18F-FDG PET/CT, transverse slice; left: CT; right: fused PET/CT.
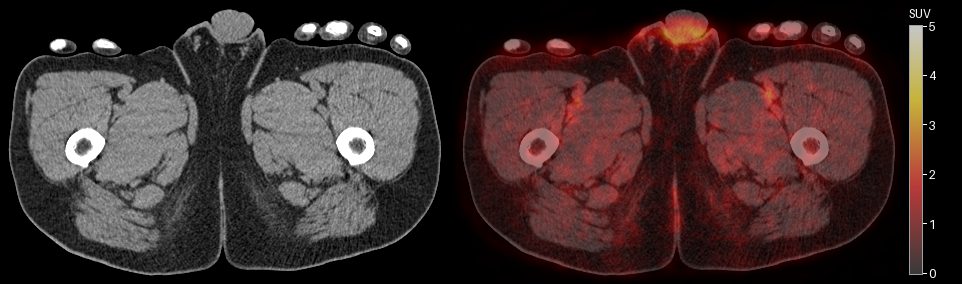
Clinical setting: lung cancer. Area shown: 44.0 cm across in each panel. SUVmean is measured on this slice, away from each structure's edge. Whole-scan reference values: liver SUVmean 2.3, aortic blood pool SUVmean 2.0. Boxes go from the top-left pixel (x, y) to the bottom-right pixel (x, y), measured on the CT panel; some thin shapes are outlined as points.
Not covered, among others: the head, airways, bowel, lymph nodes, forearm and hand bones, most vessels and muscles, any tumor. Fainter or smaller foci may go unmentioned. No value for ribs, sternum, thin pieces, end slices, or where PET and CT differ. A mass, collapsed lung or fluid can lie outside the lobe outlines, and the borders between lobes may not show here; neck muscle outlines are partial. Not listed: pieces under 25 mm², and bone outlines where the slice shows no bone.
Upper thighs.
The left gluteus maximus is at (305, 180) to (370, 237), SUVmean 0.6. Right gluteus maximus (76, 186) to (150, 247): SUVmean 0.6. Left femur, (336, 127) to (374, 164), SUVmean 0.9. The right femur is at (65, 128) to (104, 166), SUVmean 0.9.